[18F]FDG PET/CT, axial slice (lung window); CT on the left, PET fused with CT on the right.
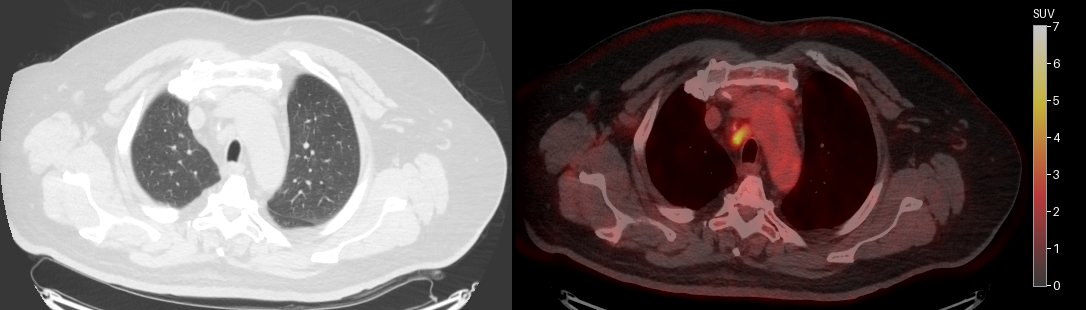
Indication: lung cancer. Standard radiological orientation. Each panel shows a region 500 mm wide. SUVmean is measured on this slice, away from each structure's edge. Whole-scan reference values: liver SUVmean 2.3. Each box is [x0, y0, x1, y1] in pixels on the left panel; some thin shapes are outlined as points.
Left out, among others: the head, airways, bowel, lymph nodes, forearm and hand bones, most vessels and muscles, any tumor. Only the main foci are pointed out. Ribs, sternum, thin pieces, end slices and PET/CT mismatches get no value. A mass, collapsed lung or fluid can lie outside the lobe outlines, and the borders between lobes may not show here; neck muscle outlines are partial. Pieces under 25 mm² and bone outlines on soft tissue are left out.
The slice passes through the chest.
On this slice:
Left lower lobe: [269, 213, 317, 229]
Left upper lobe: [268, 73, 359, 224]; SUVmean about 0.5, well below the liver
Right upper lobe: [131, 90, 219, 208]; SUVmean about 0.5, well below the liver
Aorta: [234, 98, 283, 189]; SUVmean about 2.0, similar to the liver
Left deep back muscles: [229, 234, 266, 260]; SUVmean about 0.8
Right deep back muscles: [186, 228, 219, 252]; SUVmean about 0.7
Right clavicle: [206, 92, 213, 97]
Left scapula: outline 391,197 403,200 405,202 404,206 400,209 386,212 382,216 378,225 367,235 347,242 340,249 335,261 312,259 312,255 314,253 332,250 342,243 363,235 372,229 380,218 385,202; SUVmean about 0.7
Right scapula: outline 66,172 87,175 91,197 106,213 116,218 130,217 142,221 159,236 152,239 141,225 123,221 111,224 100,241 84,237 80,232 96,226 98,215 85,190 64,179; SUVmean about 0.9
Sternum: [209, 61, 275, 88]
Vertebrae (parts of two levels): [215, 176, 251, 207] and [193, 209, 262, 241] and [217, 248, 222, 254]; SUVmean about 1.6
Right ribs: [169, 69, 192, 99] and [118, 103, 140, 156] and [201, 198, 215, 215] and [146, 209, 177, 221]
Left ribs: outline 299,55 304,55 309,61 329,73 339,85 343,95 310,71 and outline 361,185 364,185 364,188 350,216 339,227 322,235 321,232 343,210 and outline 254,204 259,216 279,232 287,244 269,240 265,236 250,215 249,209
A focus of increased uptake lies in the chest, near the midline, at [215, 127, 231, 145]; peak SUV 5.5 in this picture.